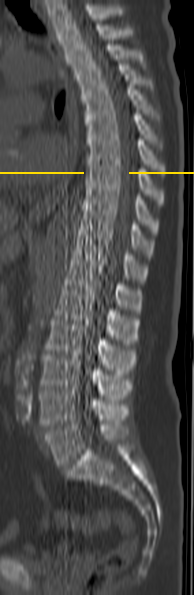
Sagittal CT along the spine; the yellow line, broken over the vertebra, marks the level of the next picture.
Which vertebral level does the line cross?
The slice is at T8.
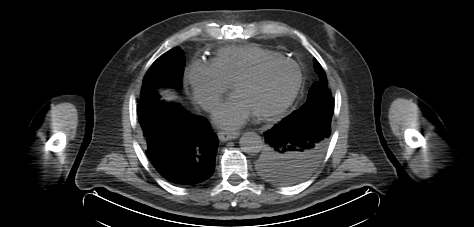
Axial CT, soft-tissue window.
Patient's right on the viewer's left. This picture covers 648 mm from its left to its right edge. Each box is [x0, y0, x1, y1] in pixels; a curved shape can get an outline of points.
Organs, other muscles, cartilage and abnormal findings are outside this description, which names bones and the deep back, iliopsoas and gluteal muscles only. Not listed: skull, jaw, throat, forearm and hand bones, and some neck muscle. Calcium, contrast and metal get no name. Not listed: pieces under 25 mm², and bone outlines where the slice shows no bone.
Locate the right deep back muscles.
At [197, 191, 230, 205].
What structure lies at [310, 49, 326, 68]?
Left 5th rib.
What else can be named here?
T8 vertebra: [211, 151, 260, 194]
Right 7th rib: [134, 143, 147, 169]
Left 7th rib: [326, 132, 337, 159]
Left deep back muscles: [238, 191, 270, 205]
Left 8th rib: [279, 181, 310, 193]
Left 6th rib: [335, 93, 340, 114]
Right 8th rib: outline 158,180 173,187 184,189 186,193 180,194 170,192 160,185 157,181
Right humerus: [46, 133, 65, 151]
Part of T7: [232, 201, 235, 205]
Sternum: [224, 27, 244, 38]
Left humerus: [405, 129, 424, 147]
Right 6th rib: [130, 96, 135, 126]
Right 5th rib: [146, 52, 160, 66]